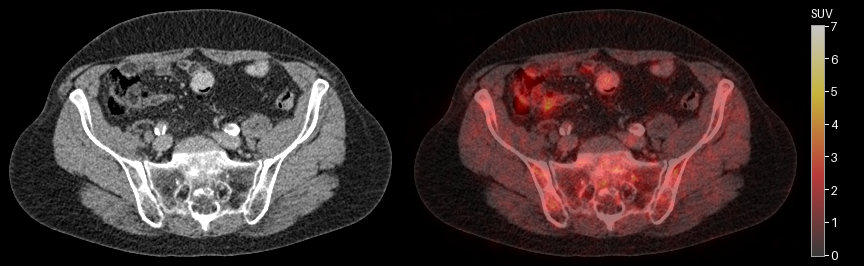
18F-FDG PET/CT, axial view; CT on the left, PET fused with CT on the right.
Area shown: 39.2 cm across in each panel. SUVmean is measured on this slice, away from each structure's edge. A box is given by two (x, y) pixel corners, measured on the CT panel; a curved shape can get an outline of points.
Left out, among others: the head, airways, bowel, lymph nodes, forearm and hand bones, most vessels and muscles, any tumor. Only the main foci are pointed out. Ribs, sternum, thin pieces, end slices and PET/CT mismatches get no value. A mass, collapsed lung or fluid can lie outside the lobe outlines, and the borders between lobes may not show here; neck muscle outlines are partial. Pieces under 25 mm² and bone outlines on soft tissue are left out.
Pelvis.
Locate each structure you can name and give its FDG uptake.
[{"structure": "left iliac artery", "location": "(224, 123)-(238, 134)"}, {"structure": "right iliac artery", "location": "(155, 121)-(166, 134)"}, {"structure": "left iliac vein", "location": "(213, 132)-(241, 148)", "uptake": "SUVmean about 1.6"}, {"structure": "right iliac vein", "location": "(153, 135)-(171, 150)", "uptake": "SUVmean about 1.2"}, {"structure": "left deep back muscles", "location": "(213, 218)-(238, 233)", "uptake": "SUVmean about 0.9"}, {"structure": "right deep back muscles", "location": "(167, 215)-(198, 234)", "uptake": "SUVmean about 0.9"}, {"structure": "left gluteus maximus", "location": "(264, 175)-(335, 230)", "uptake": "SUVmean about 0.8"}, {"structure": "right gluteus maximus", "location": "(78, 185)-(141, 231)", "uptake": "SUVmean about 0.7"}, {"structure": "left gluteus medius", "location": "outline (330, 100) (337, 101) (343, 115) (341, 156) (332, 164) (302, 177) (288, 190) (276, 194) (276, 180) (287, 160) (321, 133)", "uptake": "SUVmean about 1.2"}, {"structure": "right gluteus medius", "location": "outline (61, 115) (67, 118) (75, 136) (85, 146) (109, 161) (123, 175) (131, 188) (131, 197) (119, 196) (89, 177) (59, 164) (53, 150) (53, 131)", "uptake": "SUVmean about 0.9"}, {"structure": "right gluteus minimus", "location": "(70, 108)-(90, 145)"}, {"structure": "left iliopsoas", "location": "(242, 89)-(309, 154)", "uptake": "SUVmean about 0.8"}, {"structure": "right iliopsoas", "location": "(91, 105)-(152, 156)", "uptake": "SUVmean about 1.0"}, {"structure": "left ilium", "location": "outline (318, 78) (326, 81) (328, 88) (320, 97) (314, 128) (281, 160) (266, 210) (254, 224) (248, 224) (244, 212) (258, 185) (264, 160) (283, 151) (304, 127) (309, 116) (313, 83)", "uptake": "SUVmean about 2.0"}, {"structure": "right ilium", "location": "outline (76, 89) (81, 89) (86, 98) (94, 133) (122, 157) (140, 161) (143, 166) (147, 187) (161, 212) (158, 227) (148, 224) (139, 213) (135, 192) (121, 163) (95, 144) (85, 131) (79, 109) (70, 99) (71, 92)", "uptake": "SUVmean about 2.2"}, {"structure": "sacrum", "location": "(144, 151)-(261, 230)", "uptake": "SUVmean about 1.9"}]